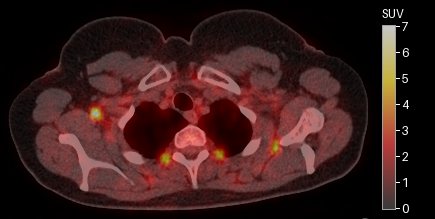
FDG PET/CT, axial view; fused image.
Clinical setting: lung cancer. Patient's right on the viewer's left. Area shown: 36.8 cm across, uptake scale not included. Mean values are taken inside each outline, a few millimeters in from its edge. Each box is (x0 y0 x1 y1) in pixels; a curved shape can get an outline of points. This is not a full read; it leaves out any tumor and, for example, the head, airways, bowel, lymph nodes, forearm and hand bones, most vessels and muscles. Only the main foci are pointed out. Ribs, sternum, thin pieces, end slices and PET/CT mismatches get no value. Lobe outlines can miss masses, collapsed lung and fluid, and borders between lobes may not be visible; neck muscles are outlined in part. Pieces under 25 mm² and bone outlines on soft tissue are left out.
Level of the thoracic inlet.
[{"structure": "left upper lobe", "location": "(200 102 250 155)", "uptake": "SUVmean 0.8"}, {"structure": "right upper lobe", "location": "(125 103 186 156)", "uptake": "SUVmean 0.8"}, {"structure": "left deep back muscles", "location": "(199 160 227 183)", "uptake": "SUVmean 1.2"}, {"structure": "right deep back muscles", "location": "(157 163 187 184)", "uptake": "SUVmean 1.4"}, {"structure": "left clavicle", "location": "(199 66 240 94)", "uptake": "SUVmean 1.2"}, {"structure": "right clavicle", "location": "(137 66 169 90)", "uptake": "SUVmean 1.2"}, {"structure": "left scapula", "location": "(279 108 323 172)", "uptake": "SUVmean 1.4"}, {"structure": "right scapula", "location": "outline 63,133 75,135 89,156 119,169 134,184 110,167 96,166 88,172 87,189 82,189 77,152 59,140", "uptake": "SUVmean 1.2"}, {"structure": "vertebrae (parts of two levels)", "location": "(174 125 204 147) and (174 153 183 156) and outline 204,154 207,155 196,167 196,187 194,187 188,168 183,162 174,159 173,156 195,160", "uptake": "SUVmean 2.4"}, {"structure": "right ribs", "location": "(119 107 133 129) and (124 153 143 162)"}, {"structure": "left ribs", "location": "(239 107 255 121) and (244 139 260 155)"}]
A focus of increased uptake lies in the lower neck or upper chest, right of the midline, at (90 108 101 118); peak above SUV 7, the top of the scale. Focal uptake in the lower neck or upper chest, left of the midline, next to the left scapula, at (272 141 278 152): peak SUV 5.7 in this picture. A focus of increased uptake lies in the lower neck or upper chest, right of the midline, next to the right deep back muscles and the right upper lobe, at (161 154 169 162); peak SUV 5.1 in this picture.